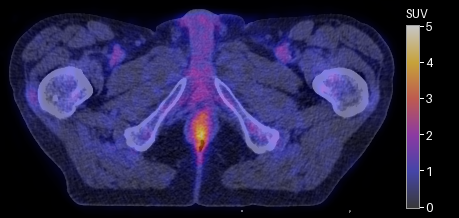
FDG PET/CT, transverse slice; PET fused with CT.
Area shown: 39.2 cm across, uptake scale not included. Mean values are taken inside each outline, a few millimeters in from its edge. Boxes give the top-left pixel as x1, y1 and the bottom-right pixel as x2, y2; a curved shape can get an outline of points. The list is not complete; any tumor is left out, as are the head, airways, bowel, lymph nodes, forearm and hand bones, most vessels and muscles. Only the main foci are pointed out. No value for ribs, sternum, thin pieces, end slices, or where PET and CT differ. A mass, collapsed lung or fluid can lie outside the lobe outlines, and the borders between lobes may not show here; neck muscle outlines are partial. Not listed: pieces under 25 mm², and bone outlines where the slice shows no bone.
The slice passes through the pelvis.
Outlined structures:
Left gluteus maximus: x1=224 y1=120 x2=353 y2=190; SUVmean about 0.5
Right gluteus maximus: x1=55 y1=124 x2=173 y2=187; SUVmean about 0.6
Left iliopsoas: x1=301 y1=52 x2=325 y2=73; SUVmean about 0.8
Right iliopsoas: x1=80 y1=58 x2=99 y2=76; SUVmean about 0.8
Left inferior pubic (ischiopubic) ramus and ischium: outline 214,77 228,87 247,114 277,131 279,136 271,150 257,153 247,145 240,126 215,88; SUVmean about 1.1
Right inferior pubic (ischiopubic) ramus and ischium: outline 181,78 186,80 182,93 160,121 149,147 141,151 127,145 124,136 127,127 137,126 153,114; SUVmean about 1.0
Left femur: x1=312 y1=67 x2=370 y2=117; SUVmean about 0.8
Right femur: x1=37 y1=66 x2=92 y2=119; SUVmean about 0.8
There is increased uptake outside the named organs at x1=199 y1=130 x2=202 y2=138 (peak SUV 4.5 in this picture).